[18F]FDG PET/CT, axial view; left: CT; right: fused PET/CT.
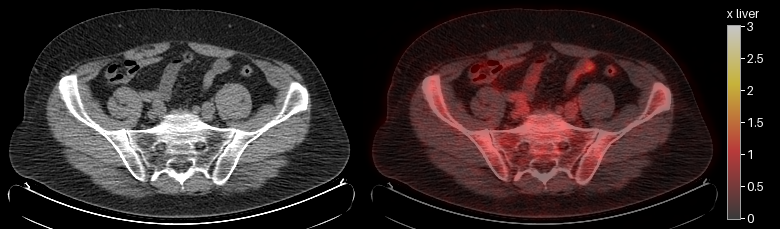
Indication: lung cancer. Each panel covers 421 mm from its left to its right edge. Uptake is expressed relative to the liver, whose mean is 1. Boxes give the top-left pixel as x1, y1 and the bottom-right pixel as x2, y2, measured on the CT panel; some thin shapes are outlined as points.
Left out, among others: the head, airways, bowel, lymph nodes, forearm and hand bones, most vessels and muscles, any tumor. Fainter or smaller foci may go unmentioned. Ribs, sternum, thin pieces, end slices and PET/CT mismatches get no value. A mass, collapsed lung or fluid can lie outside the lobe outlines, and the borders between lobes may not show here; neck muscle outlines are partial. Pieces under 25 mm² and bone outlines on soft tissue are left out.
The slice passes through the pelvis.
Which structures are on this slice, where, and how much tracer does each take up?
The left iliac artery is at x1=207 y1=100 x2=213 y2=104. Right iliac artery: x1=143 y1=95 x2=152 y2=101. Left iliac vein at x1=201 y1=103 x2=214 y2=119. Right iliac vein: x1=148 y1=102 x2=160 y2=118. Left deep back muscles x1=188 y1=175 x2=210 y2=192: mean uptake 0.4 times the liver's. The right deep back muscles are at x1=153 y1=175 x2=177 y2=192, mean uptake 0.3 times the liver's. The left gluteus maximus is at x1=231 y1=159 x2=283 y2=189, mean uptake 0.2 times the liver's. The right gluteus maximus is at outline 67,152 81,154 103,166 125,173 133,180 137,192 127,195 105,186 73,165 65,156, mean uptake 0.3 times the liver's. Left gluteus medius x1=242 y1=112 x2=308 y2=161: mean uptake 0.3 times the liver's. Right gluteus medius x1=47 y1=104 x2=118 y2=163: mean uptake 0.3 times the liver's. Left iliopsoas x1=214 y1=84 x2=285 y2=129: mean uptake 0.3 times the liver's. Right iliopsoas, x1=80 y1=88 x2=141 y2=129, mean uptake 0.4 times the liver's. The left ilium is at outline 292,83 299,84 306,91 305,109 271,126 250,141 227,179 221,184 215,183 212,177 216,163 233,140 235,131 254,132 276,117 285,105, mean uptake 0.8 times the liver's. Right ilium outline 71,75 75,76 79,99 87,115 106,130 126,131 127,140 143,168 142,180 131,173 117,150 102,134 79,120 69,110 61,97 59,83 61,79: mean uptake 0.9 times the liver's. Sacrum x1=127 y1=114 x2=234 y2=184: mean uptake 0.8 times the liver's.